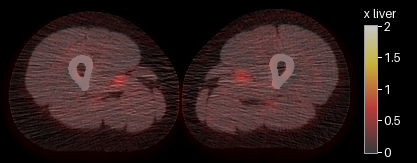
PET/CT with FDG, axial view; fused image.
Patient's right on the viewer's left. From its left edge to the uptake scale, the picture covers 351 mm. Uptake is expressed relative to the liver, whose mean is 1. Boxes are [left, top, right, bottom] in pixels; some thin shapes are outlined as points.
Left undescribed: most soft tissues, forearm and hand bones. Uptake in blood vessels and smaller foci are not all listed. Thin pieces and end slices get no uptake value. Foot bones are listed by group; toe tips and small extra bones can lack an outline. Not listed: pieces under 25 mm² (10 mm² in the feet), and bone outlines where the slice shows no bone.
Thigh level.
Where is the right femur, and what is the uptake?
At [68, 54, 92, 90]; mean uptake 0.2 times the liver's.
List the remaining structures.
Left femur: [269, 53, 294, 89]; mean uptake 0.2 times the liver's